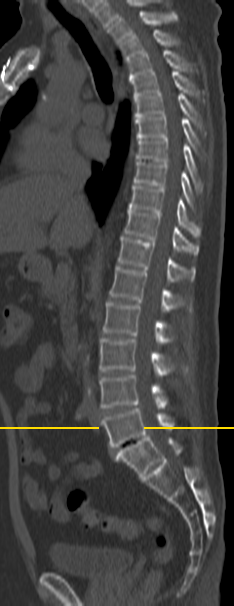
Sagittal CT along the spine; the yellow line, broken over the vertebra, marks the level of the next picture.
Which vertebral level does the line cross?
The line runs through the body of L5.
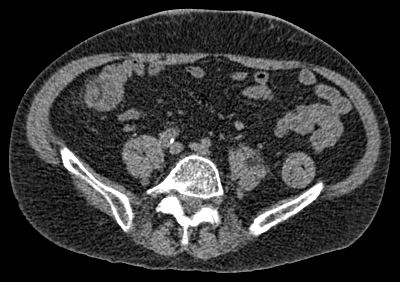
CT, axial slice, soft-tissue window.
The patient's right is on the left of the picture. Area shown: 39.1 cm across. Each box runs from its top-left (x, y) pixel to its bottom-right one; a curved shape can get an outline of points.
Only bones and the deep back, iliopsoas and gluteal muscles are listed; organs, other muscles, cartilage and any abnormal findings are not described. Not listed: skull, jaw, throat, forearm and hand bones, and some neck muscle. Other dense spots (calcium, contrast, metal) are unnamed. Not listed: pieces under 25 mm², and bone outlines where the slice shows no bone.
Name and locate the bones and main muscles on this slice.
The L5 vertebra is at (147, 156) to (222, 198) and outline (174, 199) (179, 205) (180, 215) (190, 222) (203, 210) (208, 211) (213, 222) (201, 221) (187, 225) (186, 242) (183, 242) (184, 226) (177, 221) (173, 213) (163, 212). The left ilium is at outline (318, 182) (322, 182) (323, 187) (313, 201) (263, 232) (257, 235) (249, 233) (249, 226) (258, 216) (296, 199). Right ilium at outline (63, 146) (95, 179) (128, 197) (133, 213) (131, 229) (126, 232) (121, 227) (102, 193) (63, 164). The sacrum is at (159, 204) to (164, 208). Left deep back muscles: (192, 222) to (243, 256). Right deep back muscles: (137, 210) to (179, 253). The right gluteus medius is at outline (72, 176) (79, 177) (106, 200) (111, 211) (109, 215) (95, 209) (78, 195) (69, 181). Left psoas at (229, 148) to (263, 190). Right psoas at (124, 136) to (162, 176). Right iliacus at (106, 180) to (119, 187).